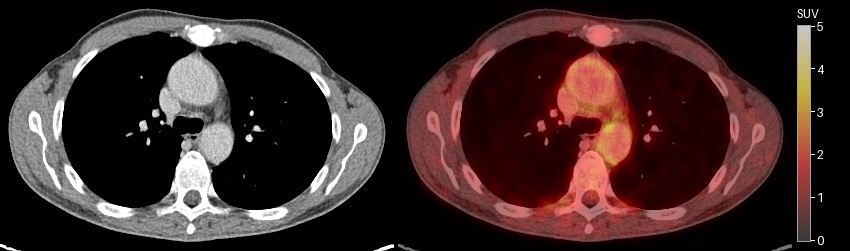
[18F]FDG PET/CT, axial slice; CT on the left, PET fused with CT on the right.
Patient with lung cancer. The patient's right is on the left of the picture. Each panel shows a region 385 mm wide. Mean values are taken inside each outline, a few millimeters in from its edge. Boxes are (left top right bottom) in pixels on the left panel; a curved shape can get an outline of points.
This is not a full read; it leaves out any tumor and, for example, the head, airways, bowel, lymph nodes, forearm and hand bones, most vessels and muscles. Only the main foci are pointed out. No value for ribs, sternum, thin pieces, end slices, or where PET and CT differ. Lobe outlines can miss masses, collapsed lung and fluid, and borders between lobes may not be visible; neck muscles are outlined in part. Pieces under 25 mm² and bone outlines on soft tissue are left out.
Thoracic level.
Outlined structures:
Left lower lobe: (213 155 313 208); SUVmean 0.6
Right lower lobe: (91 148 179 207); SUVmean 0.7
Left upper lobe: (203 43 330 176); SUVmean 0.5
Right upper lobe: (62 34 193 188); SUVmean 0.5
Aorta: (168 57 218 105) and (199 123 233 162); SUVmean 2.1
Left deep back muscles: (197 215 232 233); SUVmean 1.0
Right deep back muscles: (150 214 185 233); SUVmean 1.3
Left scapula: outline 358,124 365,127 365,137 355,145 336,182 326,192 328,185 340,171 343,159 352,148 354,130
Right scapula: outline 32,112 39,115 46,141 45,160 54,171 59,187 44,163 42,139 29,126 29,116
Sternum: (187 25 217 45)
Vertebrae (parts of two levels): outline 183,158 193,166 204,163 210,178 205,198 227,213 206,210 192,219 178,210 157,214 157,209 173,205 179,198 176,168 and (188 223 193 233); SUVmean 2.0
Right ribs: (73 51 95 76) and (54 102 62 139) and (65 166 82 193) and (170 184 175 194) and (99 203 130 216)
Left ribs: (311 72 329 96) and (331 115 339 142) and (311 166 327 191) and (209 186 215 196) and (248 208 286 219)